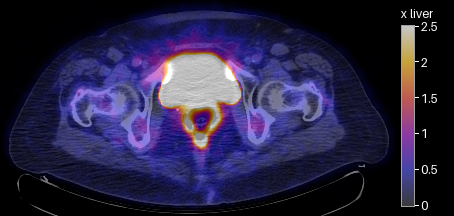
PET/CT with FDG, transverse slice; PET fused with CT.
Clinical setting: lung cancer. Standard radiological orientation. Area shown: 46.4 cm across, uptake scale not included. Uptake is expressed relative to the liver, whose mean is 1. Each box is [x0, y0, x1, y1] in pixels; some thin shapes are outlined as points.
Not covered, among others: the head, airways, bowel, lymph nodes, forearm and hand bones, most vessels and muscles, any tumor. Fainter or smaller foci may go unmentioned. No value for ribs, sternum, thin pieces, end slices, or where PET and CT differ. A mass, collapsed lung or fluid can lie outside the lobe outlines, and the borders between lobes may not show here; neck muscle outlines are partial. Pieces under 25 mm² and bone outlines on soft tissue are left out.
The slice passes through the pelvis.
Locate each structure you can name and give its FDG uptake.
The bladder is at [166, 56, 232, 101], peak above the display maximum of 2.5 x liver. Left femoral artery: [252, 55, 260, 63]. The right femoral artery is at [132, 59, 139, 65]. Left femoral vein: [244, 57, 251, 64]. The right femoral vein is at [141, 61, 147, 67]. Left gluteus maximus outline 328,115 335,120 340,130 338,138 331,145 254,171 228,178 220,175 219,165 228,158 242,153 259,152 314,127: about 0.3 x liver. The right gluteus maximus is at outline 64,126 112,143 134,156 177,163 184,169 185,177 176,180 155,173 116,168 76,156 59,143 59,134, about 0.3 x liver. Left iliopsoas muscle [263, 59, 291, 80]: about 0.4 x liver. Right iliopsoas muscle, [111, 64, 131, 79], about 0.5 x liver. The left acetabulum, superior pubic ramus and ischium are at outline 228,61 255,78 257,83 250,100 252,106 263,109 274,118 264,139 259,143 252,142 248,137 242,87 237,80 226,76 225,66, about 0.7 x liver. The right acetabulum, superior pubic ramus and ischium are at outline 165,62 172,64 172,73 167,82 158,82 153,89 149,139 138,148 130,142 128,132 121,123 135,112 143,111 145,99 138,84, about 0.7 x liver. The left femur is at [258, 80, 322, 120], about 0.3 x liver. The right femur is at [71, 83, 138, 126], about 0.5 x liver.
On PET there is increased uptake at [159, 53, 240, 129], in or next to the bladder (peak above the display maximum of 2.5 x liver).
Further areas of uptake in the abdomen or pelvis: [187, 128, 207, 147] and [208, 126, 214, 130]; highest among them: peak above the display maximum of 2.5 x liver.